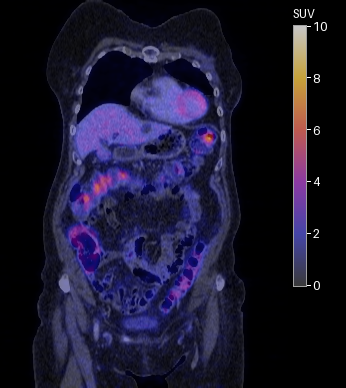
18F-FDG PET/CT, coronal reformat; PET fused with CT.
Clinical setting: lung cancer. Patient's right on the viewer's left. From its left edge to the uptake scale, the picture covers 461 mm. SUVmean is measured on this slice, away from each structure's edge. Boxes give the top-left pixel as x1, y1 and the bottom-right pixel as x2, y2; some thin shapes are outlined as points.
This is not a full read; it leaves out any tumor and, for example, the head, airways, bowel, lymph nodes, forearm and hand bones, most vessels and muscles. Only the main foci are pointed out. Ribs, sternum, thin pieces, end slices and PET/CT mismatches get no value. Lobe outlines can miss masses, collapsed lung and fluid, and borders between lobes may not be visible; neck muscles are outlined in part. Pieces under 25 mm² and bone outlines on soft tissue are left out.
The plane lies in the front part of the trunk.
Anatomy and uptake:
- Urinary bladder: x1=124 y1=317 x2=156 y2=329; peak SUV 2.3 in this picture
- Gallbladder: x1=101 y1=141 x2=105 y2=145
- Liver: x1=75 y1=103 x2=171 y2=158; SUVmean 2.5
- Right middle lobe: x1=77 y1=81 x2=133 y2=119; SUVmean 0.3
- Left upper lobe: x1=165 y1=60 x2=213 y2=93; SUVmean 0.4
- Right upper lobe: x1=88 y1=52 x2=150 y2=83; SUVmean 0.4
- Stomach: x1=113 y1=129 x2=185 y2=160 and x1=99 y1=154 x2=109 y2=158; SUVmean 0.9
- Myocardium: x1=175 y1=90 x2=206 y2=121; SUVmean 3.3
- Right atrium: x1=130 y1=88 x2=140 y2=100
- Left ventricle: x1=185 y1=96 x2=203 y2=115; SUVmean 2.6
- Right ventricle: x1=140 y1=77 x2=188 y2=125; SUVmean 1.7
- Left femoral artery: x1=189 y1=324 x2=191 y2=331
- Right femoral artery: x1=93 y1=321 x2=98 y2=340
- Left iliopsoas: x1=206 y1=298 x2=213 y2=314
- Right iliopsoas: x1=73 y1=294 x2=87 y2=331
- Left ilium: x1=216 y1=279 x2=224 y2=290
- Right ilium: x1=59 y1=274 x2=69 y2=291; SUVmean 1.0
- Right pubic bone near the pubic tubercle: x1=123 y1=337 x2=131 y2=342
- Sternum: x1=142 y1=47 x2=158 y2=61
- Right ribs: x1=98 y1=52 x2=103 y2=57 and x1=85 y1=67 x2=91 y2=74 and x1=78 y1=86 x2=82 y2=93 and x1=74 y1=105 x2=79 y2=113 and x1=70 y1=126 x2=74 y2=134 and x1=73 y1=152 x2=79 y2=162
- Left ribs: x1=193 y1=62 x2=199 y2=66 and x1=206 y1=73 x2=211 y2=80 and x1=214 y1=88 x2=218 y2=96 and x1=217 y1=107 x2=222 y2=115 and x1=221 y1=131 x2=225 y2=140 and x1=216 y1=157 x2=221 y2=168
There is a focus of increased uptake in the lower chest or upper abdomen, left of the midline (peak SUV 7.0 in this picture), at x1=203 y1=133 x2=213 y2=141.
There is also increased uptake at x1=94 y1=176 x2=109 y2=194, x1=82 y1=195 x2=89 y2=203, x1=120 y1=172 x2=125 y2=177 and x1=72 y1=231 x2=75 y2=235 (brightest of these: peak SUV 6.0 in this picture), outside the named organs.